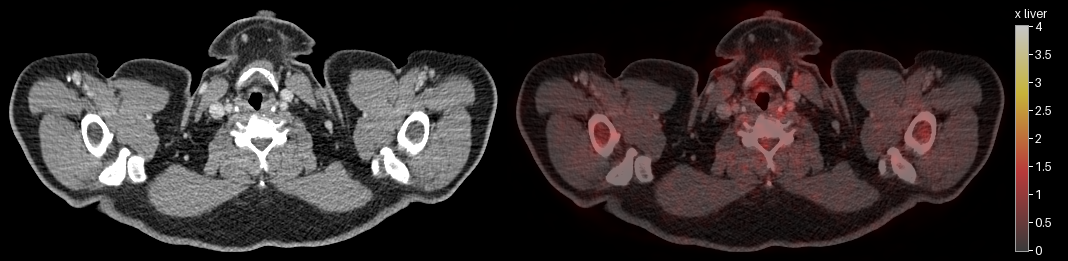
FDG PET/CT, transverse slice; CT on the left, PET fused with CT on the right.
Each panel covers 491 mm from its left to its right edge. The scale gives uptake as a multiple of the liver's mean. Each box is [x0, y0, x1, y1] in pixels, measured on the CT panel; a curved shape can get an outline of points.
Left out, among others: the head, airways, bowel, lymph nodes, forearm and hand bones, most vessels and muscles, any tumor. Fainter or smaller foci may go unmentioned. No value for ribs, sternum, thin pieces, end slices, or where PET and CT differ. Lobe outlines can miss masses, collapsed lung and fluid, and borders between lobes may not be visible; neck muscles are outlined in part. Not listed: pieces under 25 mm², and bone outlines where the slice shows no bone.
Middle of the neck.
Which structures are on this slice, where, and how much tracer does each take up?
On this slice:
- Left deep back muscles (part): [272, 152, 290, 174]; mean uptake 0.3 times the liver's
- Left clavicle: [372, 161, 378, 173]
- Right clavicle: [127, 157, 145, 180]; mean uptake 0.2 times the liver's
- Left humerus: [397, 111, 428, 155]; mean uptake 0.7 times the liver's
- Right humerus: [81, 113, 111, 157]; mean uptake 0.7 times the liver's
- Left scapula: [382, 148, 409, 182]; mean uptake 0.5 times the liver's
- Right scapula: [100, 149, 128, 184]; mean uptake 0.2 times the liver's
- Cervical vertebra: outline 253,117 256,121 270,120 275,124 284,121 282,125 290,128 283,142 269,148 264,157 266,168 261,165 259,156 248,145 238,144 231,133 244,133 246,130 237,124 246,126; mean uptake 0.5 times the liver's